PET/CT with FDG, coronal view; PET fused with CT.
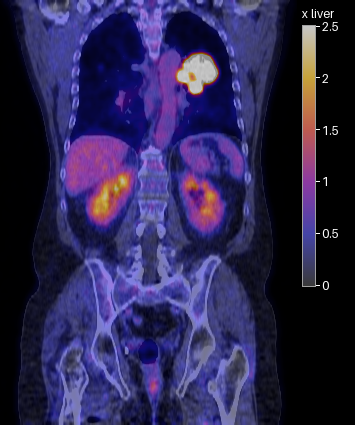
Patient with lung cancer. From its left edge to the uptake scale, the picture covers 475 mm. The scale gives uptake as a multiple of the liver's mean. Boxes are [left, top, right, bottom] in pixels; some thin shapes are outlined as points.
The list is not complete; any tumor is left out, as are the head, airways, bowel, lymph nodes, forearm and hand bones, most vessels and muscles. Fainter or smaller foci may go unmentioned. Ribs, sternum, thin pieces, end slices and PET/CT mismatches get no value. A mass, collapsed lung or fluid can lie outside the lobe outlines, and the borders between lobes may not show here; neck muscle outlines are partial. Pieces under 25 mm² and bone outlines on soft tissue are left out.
The plane lies in the back part of the trunk.
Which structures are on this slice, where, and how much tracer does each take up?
[{"structure": "left kidney", "location": "[178, 172, 223, 233]", "uptake": "mean uptake 1.2 times the liver's"}, {"structure": "right kidney", "location": "[86, 166, 132, 224]", "uptake": "mean uptake 1.5 times the liver's"}, {"structure": "liver", "location": "[66, 137, 127, 196]", "uptake": "mean uptake on this slice 1.0 times the whole liver's mean"}, {"structure": "left lower lobe", "location": "[173, 87, 240, 143]", "uptake": "mean uptake 0.4 times the liver's"}, {"structure": "right lower lobe", "location": "[70, 75, 146, 149]", "uptake": "mean uptake 0.4 times the liver's"}, {"structure": "right middle lobe", "location": "outline 102,100 104,100 104,102 102,102 98,108 93,108 92,111 88,112 88,115 84,116 84,118 77,118 78,109 88,109 89,106 94,106 95,103 101,103"}, {"structure": "left upper lobe", "location": "[166, 12, 232, 93]", "uptake": "mean uptake 0.2 times the liver's"}, {"structure": "right upper lobe", "location": "[79, 16, 142, 108]", "uptake": "mean uptake 0.3 times the liver's"}, {"structure": "pancreas", "location": "[211, 166, 218, 174]"}, {"structure": "spleen", "location": "[179, 134, 243, 180]", "uptake": "mean uptake 0.8 times the liver's"}, {"structure": "aorta", "location": "[156, 50, 179, 146]", "uptake": "mean uptake 0.8 times the liver's"}, {"structure": "portal and splenic vein", "location": "[210, 153, 216, 161]"}, {"structure": "pulmonary artery", "location": "[177, 72, 199, 90]"}, {"structure": "right gluteus maximus", "location": "[46, 316, 60, 352]"}, {"structure": "left gluteus medius", "location": "[214, 266, 248, 346]", "uptake": "mean uptake 0.3 times the liver's"}, {"structure": "right gluteus medius", "location": "[56, 266, 90, 327] and [62, 344, 66, 346]", "uptake": "mean uptake 0.4 times the liver's"}, {"structure": "left gluteus minimus", "location": "outline 210,300 212,300 213,315 218,327 224,334 225,343 218,340 218,337 212,330 211,322 208,318"}, {"structure": "right gluteus minimus", "location": "[91, 316, 94, 330] and [86, 334, 90, 343]"}, {"structure": "left psoas", "location": "[168, 200, 184, 249]", "uptake": "mean uptake 0.3 times the liver's"}, {"structure": "right psoas", "location": "[116, 197, 136, 249]", "uptake": "mean uptake 0.3 times the liver's"}, {"structure": "left ilium, acetabulum and ischium", "location": "outline 209,256 218,256 221,259 213,272 206,300 207,324 213,334 215,346 207,356 205,365 202,365 197,372 196,377 193,377 186,384 183,396 176,396 177,384 184,377 187,350 192,333 192,319 188,315 187,306 189,305 194,281 196,280 196,272 199,271 203,262", "uptake": "mean uptake 0.3 times the liver's"}, {"structure": "right ilium, acetabulum and ischium", "location": "outline 84,259 99,259 112,281 109,296 115,312 115,318 112,319 109,330 115,344 120,377 129,391 127,399 123,399 115,384 108,380 103,369 96,365 91,355 94,334 97,330 97,303 93,281", "uptake": "mean uptake 0.4 times the liver's"}, {"structure": "sacrum", "location": "[111, 275, 190, 311]", "uptake": "mean uptake 0.5 times the liver's"}, {"structure": "left clavicle", "location": "[198, 0, 202, 2]"}, {"structure": "right clavicle", "location": "[89, 0, 102, 5]"}, {"structure": "left femur", "location": "[208, 347, 248, 424]", "uptake": "mean uptake 0.2 times the liver's"}, {"structure": "right femur", "location": "[57, 344, 88, 424]", "uptake": "mean uptake 0.3 times the liver's"}, {"structure": "left humerus", "location": "[233, 0, 260, 11]", "uptake": "mean uptake 0.1 times the liver's"}, {"structure": "right humerus", "location": "[40, 0, 68, 18]", "uptake": "mean uptake 0.2 times the liver's"}, {"structure": "left scapula", "location": "[235, 6, 246, 15] and [214, 0, 221, 5]"}, {"structure": "right scapula", "location": "[77, 0, 89, 15] and [55, 9, 68, 24]", "uptake": "mean uptake 0.4 times the liver's"}, {"structure": "vertebrae (parts of 12 levels)", "location": "[132, 0, 142, 2] and [158, 0, 167, 2] and [140, 9, 161, 24] and [143, 22, 161, 40] and [146, 41, 160, 55] and [152, 56, 156, 58] and [148, 150, 153, 152] and [143, 156, 166, 174] and [138, 178, 168, 196] and [138, 200, 166, 221] and [136, 222, 144, 233] and [157, 225, 164, 236] and [127, 244, 140, 258] and [157, 244, 175, 258] and [158, 256, 182, 274] and [117, 262, 142, 274]", "uptake": "mean uptake 0.6 times the liver's"}, {"structure": "right ribs", "location": "[116, 0, 123, 5] and [129, 6, 137, 11] and [92, 19, 101, 27] and [137, 22, 140, 30] and [80, 34, 86, 43] and [74, 53, 79, 61] and [72, 69, 78, 77] and [72, 84, 77, 93] and [72, 100, 78, 108] and [69, 116, 74, 127] and [64, 141, 68, 152] and [61, 169, 64, 180] and [61, 200, 65, 208]"}, {"structure": "left ribs", "location": "[178, 0, 187, 5] and [165, 6, 174, 11] and [203, 16, 213, 24] and [162, 22, 165, 27] and [219, 31, 226, 40] and [227, 47, 233, 55] and [230, 62, 236, 71] and [233, 81, 239, 90] and [233, 100, 240, 108] and [238, 119, 243, 130] and [243, 144, 247, 155] and [245, 175, 250, 183] and [244, 206, 248, 215]"}]
On PET there is increased uptake at [97, 191, 107, 208], [113, 184, 119, 190] and [119, 178, 125, 183], in or next to the right kidney (highest among them: peak uptake 2.4 times the liver's mean).
Increased uptake in the left lung field, in or next to the left upper lobe covers [177, 53, 218, 93] (peak above 2.5 times the liver's mean, the top of the scale).